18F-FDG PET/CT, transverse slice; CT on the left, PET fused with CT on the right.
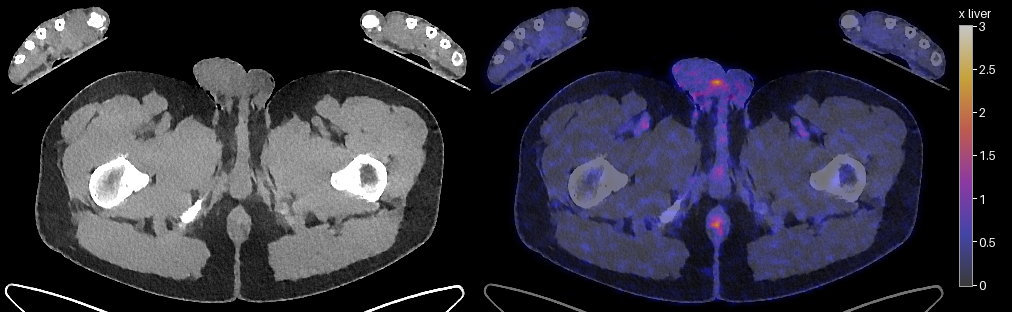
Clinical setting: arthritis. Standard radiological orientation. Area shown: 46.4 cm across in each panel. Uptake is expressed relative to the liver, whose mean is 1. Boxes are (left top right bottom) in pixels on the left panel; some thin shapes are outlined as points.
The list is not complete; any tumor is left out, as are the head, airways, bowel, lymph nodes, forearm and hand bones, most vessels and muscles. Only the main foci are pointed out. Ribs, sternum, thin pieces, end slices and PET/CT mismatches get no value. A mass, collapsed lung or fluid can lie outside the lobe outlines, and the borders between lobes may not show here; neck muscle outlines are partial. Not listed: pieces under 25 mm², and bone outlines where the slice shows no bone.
Pelvis.
The left gluteus maximus is at (272 212 397 278), about 0.2 x liver. Right gluteus maximus, (75 212 205 276), about 0.2 x liver. Right ischium at (182 202 198 221). Left femur (331 153 387 201): about 0.3 x liver. Right femur (89 154 148 207): about 0.2 x liver.